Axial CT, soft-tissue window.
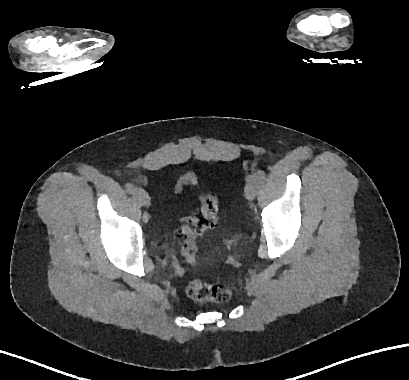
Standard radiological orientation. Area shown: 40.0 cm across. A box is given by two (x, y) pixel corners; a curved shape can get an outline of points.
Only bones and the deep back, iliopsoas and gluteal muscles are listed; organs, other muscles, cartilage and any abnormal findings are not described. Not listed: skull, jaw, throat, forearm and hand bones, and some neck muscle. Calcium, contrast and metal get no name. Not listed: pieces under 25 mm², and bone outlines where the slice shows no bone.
Pelvic level.
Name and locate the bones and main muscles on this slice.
Left iliac bone and acetabulum: (261, 173)-(300, 258). Right iliac bone and acetabulum at (97, 196)-(143, 277). The sacrum is at (175, 313)-(225, 330) and (229, 307)-(243, 318). Left gluteus maximus: (243, 237)-(356, 329). The right gluteus maximus is at (51, 251)-(178, 338). Left gluteus medius at (306, 166)-(351, 252). Right gluteus medius at (38, 186)-(88, 269). The left gluteus minimus is at (296, 170)-(319, 250). Right gluteus minimus: (77, 194)-(110, 265). Left iliopsoas muscle: (255, 151)-(301, 202). Right iliopsoas muscle: (95, 177)-(139, 218).